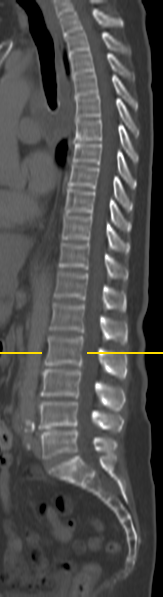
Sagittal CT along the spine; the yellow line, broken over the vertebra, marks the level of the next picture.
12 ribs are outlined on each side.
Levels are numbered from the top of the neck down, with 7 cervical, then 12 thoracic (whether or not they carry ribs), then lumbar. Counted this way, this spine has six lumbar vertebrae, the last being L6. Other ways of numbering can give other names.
Level: L3.
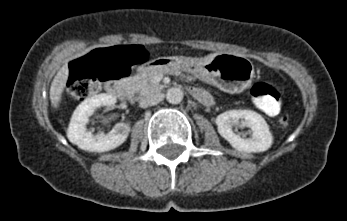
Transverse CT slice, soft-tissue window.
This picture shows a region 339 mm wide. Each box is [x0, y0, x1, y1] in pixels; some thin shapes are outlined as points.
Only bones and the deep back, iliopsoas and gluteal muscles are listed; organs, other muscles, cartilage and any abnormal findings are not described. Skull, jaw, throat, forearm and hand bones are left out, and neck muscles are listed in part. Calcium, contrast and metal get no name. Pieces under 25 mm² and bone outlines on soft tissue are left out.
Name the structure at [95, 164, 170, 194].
Right paraspinal muscles.
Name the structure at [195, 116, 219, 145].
Left psoas muscle.
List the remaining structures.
Left paraspinal muscles: [178, 156, 250, 192]
L3: outline 163,109 174,109 185,116 190,124 191,143 197,149 220,152 191,154 183,162 178,162 174,166 173,188 170,166 141,157 151,149 147,135 149,121 154,113
Right psoas muscle: [131, 120, 142, 148]